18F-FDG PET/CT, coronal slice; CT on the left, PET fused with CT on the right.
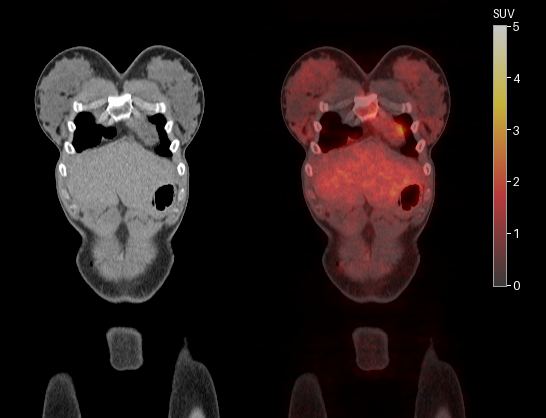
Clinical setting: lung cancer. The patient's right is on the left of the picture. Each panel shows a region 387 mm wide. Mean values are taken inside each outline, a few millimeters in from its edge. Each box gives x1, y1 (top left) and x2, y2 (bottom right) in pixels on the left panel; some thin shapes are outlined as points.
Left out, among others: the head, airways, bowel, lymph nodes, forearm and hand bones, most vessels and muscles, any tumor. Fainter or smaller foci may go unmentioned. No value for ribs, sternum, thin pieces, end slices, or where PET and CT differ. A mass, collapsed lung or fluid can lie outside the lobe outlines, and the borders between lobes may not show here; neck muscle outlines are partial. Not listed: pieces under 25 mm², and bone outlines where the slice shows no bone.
The plane lies in the front part of the trunk.
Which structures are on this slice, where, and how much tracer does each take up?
[{"structure": "liver", "location": "x1=68 y1=142 x2=170 y2=211", "uptake": "SUVmean 1.6"}, {"structure": "left lower lobe", "location": "x1=158 y1=152 x2=168 y2=155"}, {"structure": "right middle lobe", "location": "x1=73 y1=114 x2=113 y2=149"}, {"structure": "left upper lobe", "location": "x1=150 y1=116 x2=168 y2=151"}, {"structure": "stomach", "location": "x1=150 y1=182 x2=175 y2=211", "uptake": "SUVmean 0.8"}, {"structure": "sternum", "location": "x1=107 y1=94 x2=132 y2=119"}, {"structure": "right ribs", "location": "x1=75 y1=103 x2=80 y2=111 and x1=68 y1=122 x2=75 y2=130 and x1=66 y1=142 x2=74 y2=151 and x1=59 y1=165 x2=65 y2=175"}, {"structure": "left ribs", "location": "x1=156 y1=105 x2=163 y2=111 and x1=163 y1=122 x2=170 y2=132 and x1=169 y1=141 x2=177 y2=151 and x1=177 y1=165 x2=182 y2=173"}]